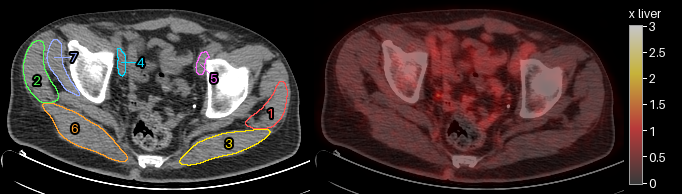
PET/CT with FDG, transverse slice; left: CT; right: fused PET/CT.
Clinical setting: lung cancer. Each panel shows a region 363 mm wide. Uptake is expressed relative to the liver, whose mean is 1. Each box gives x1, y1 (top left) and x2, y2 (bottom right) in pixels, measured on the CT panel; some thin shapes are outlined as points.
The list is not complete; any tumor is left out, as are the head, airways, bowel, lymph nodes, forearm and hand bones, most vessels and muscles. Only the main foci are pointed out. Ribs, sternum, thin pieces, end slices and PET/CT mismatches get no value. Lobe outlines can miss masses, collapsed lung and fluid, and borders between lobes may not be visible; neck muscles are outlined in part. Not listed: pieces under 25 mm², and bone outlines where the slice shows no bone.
Pelvis.
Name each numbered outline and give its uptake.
1: left gluteus medius, mean uptake 0.3 times the liver's
2: right gluteus medius, mean uptake 0.4 times the liver's
3: left gluteus maximus, mean uptake 0.3 times the liver's
4: right external iliac vein
5: left external iliac or femoral vein
6: right gluteus maximus, mean uptake 0.3 times the liver's
7: right gluteus minimus, mean uptake 0.4 times the liver's
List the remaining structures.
Left external iliac or femoral artery: x1=207 y1=44 x2=221 y2=56
Right external iliac or femoral artery: x1=112 y1=37 x2=120 y2=47
Left gluteus minimus: outline 268,72 274,75 269,92 246,113 232,117; mean uptake 0.3 times the liver's
Left iliopsoas: x1=224 y1=47 x2=264 y2=66; mean uptake 0.3 times the liver's
Right iliopsoas: x1=67 y1=26 x2=109 y2=52; mean uptake 0.4 times the liver's
Left ilium and acetabulum: x1=207 y1=59 x2=247 y2=117; mean uptake 0.3 times the liver's
Right ilium and acetabulum: x1=68 y1=41 x2=112 y2=102; mean uptake 0.5 times the liver's
Coccyx or lowest sacrum: x1=133 y1=154 x2=167 y2=166